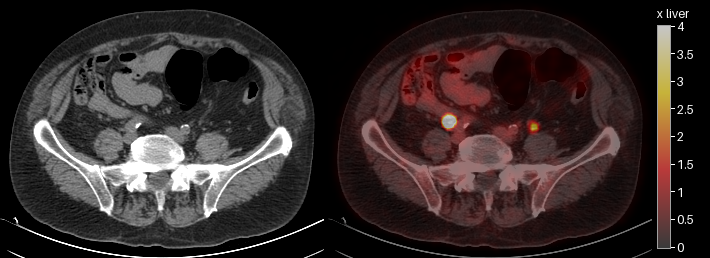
PET/CT with FDG, axial slice; CT on the left, PET fused with CT on the right.
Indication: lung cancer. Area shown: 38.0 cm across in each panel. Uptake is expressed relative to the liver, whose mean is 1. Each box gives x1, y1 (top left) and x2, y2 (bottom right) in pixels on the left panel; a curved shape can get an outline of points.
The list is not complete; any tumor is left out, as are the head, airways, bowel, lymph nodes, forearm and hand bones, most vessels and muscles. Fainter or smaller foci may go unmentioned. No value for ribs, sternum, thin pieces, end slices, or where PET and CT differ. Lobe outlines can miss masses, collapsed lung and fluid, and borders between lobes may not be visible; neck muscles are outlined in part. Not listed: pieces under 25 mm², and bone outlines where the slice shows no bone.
Pelvis.
| Structure | Location | Uptake |
|---|---|---|
| left iliac artery | x1=181 y1=125 x2=190 y2=134 | - |
| right iliac artery | x1=126 y1=116 x2=146 y2=130 | - |
| left iliac vein | x1=165 y1=126 x2=185 y2=142 | - |
| right iliac vein | x1=123 y1=131 x2=136 y2=143 | - |
| left deep back muscles | x1=167 y1=195 x2=200 y2=225 | mean uptake 0.3 times the liver's |
| right deep back muscles | x1=116 y1=193 x2=154 y2=224 | mean uptake 0.3 times the liver's |
| left gluteus medius | x1=220 y1=157 x2=280 y2=205 | mean uptake 0.2 times the liver's |
| right gluteus medius | outline 39,149 77,173 93,194 93,202 88,203 64,190 40,161 37,152 | mean uptake 0.3 times the liver's |
| left iliopsoas | x1=196 y1=134 x2=238 y2=163 | mean uptake 0.2 times the liver's |
| right psoas | x1=95 y1=130 x2=121 y2=158 | mean uptake 0.4 times the liver's |
| right iliacus | x1=67 y1=147 x2=93 y2=162 | - |
| left ilium | outline 278,128 283,128 290,139 288,153 276,154 237,173 222,190 215,210 205,216 204,197 216,166 228,166 248,158 | mean uptake 0.4 times the liver's |
| right ilium | outline 41,120 48,123 58,142 70,155 83,163 98,167 112,197 109,214 100,208 99,201 86,179 36,139 35,125 | mean uptake 0.5 times the liver's |
| sacrum | x1=100 y1=158 x2=215 y2=185 | mean uptake 0.5 times the liver's |
| vertebra | x1=131 y1=135 x2=182 y2=164 and x1=172 y1=183 x2=184 y2=190 and x1=134 y1=184 x2=144 y2=190 and x1=156 y1=191 x2=163 y2=209 | - |
Further areas of uptake in the abdomen or pelvis: x1=113 y1=114 x2=128 y2=128 and x1=203 y1=123 x2=209 y2=130; brightest of these: peak above 4 times the liver's mean, the top of the scale.